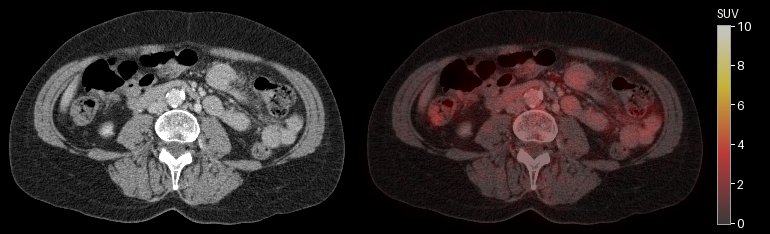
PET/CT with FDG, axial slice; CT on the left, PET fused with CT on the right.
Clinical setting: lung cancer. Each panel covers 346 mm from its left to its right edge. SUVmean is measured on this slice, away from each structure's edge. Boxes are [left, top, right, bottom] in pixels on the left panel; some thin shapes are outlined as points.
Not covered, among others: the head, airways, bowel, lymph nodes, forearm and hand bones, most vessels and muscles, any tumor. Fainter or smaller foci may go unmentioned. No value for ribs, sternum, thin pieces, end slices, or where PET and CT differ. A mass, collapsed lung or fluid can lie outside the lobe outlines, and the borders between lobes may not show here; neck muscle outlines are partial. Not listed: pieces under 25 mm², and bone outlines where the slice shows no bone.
Abdominal level.
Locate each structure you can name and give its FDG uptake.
Outlined structures:
Right kidney: [100, 123, 113, 136]
Liver: [61, 80, 77, 110]
Aorta: [166, 91, 185, 107]; SUVmean about 1.9
Inferior vena cava: [149, 101, 166, 113]
Left deep back muscles: [183, 163, 236, 202]; SUVmean about 0.6
Right deep back muscles: [112, 158, 168, 199]; SUVmean about 0.6
Left psoas: [201, 117, 229, 154]; SUVmean about 0.7
Right psoas: [117, 114, 151, 147]; SUVmean about 0.7
Vertebra: [155, 110, 199, 142] and outline 163,148 175,159 186,152 190,153 191,161 181,168 176,189 172,187 169,166 159,159; SUVmean about 1.3